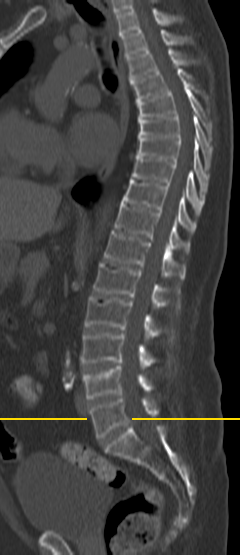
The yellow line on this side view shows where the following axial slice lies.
The line runs through the body of L5.
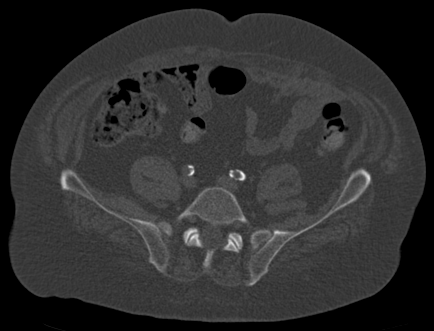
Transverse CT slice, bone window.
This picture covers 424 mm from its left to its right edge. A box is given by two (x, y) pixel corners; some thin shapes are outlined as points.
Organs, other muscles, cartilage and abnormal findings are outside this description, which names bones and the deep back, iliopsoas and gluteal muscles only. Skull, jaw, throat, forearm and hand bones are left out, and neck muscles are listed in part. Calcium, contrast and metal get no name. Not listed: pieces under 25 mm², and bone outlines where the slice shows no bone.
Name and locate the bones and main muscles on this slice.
The L5 vertebra is at (179, 187)-(245, 224) and (188, 234)-(201, 246) and (203, 250)-(213, 266) and (225, 239)-(238, 250). Left iliac bone at outline (357, 168) (364, 168) (370, 174) (370, 183) (358, 200) (286, 241) (274, 254) (267, 272) (248, 286) (246, 282) (251, 277) (249, 259) (269, 240) (274, 230) (294, 231) (315, 222) (336, 203) (348, 177). The right iliac bone is at outline (65, 168) (73, 170) (91, 193) (108, 207) (135, 219) (151, 221) (158, 227) (170, 256) (165, 273) (149, 261) (148, 247) (133, 226) (85, 196) (63, 189) (60, 174). Sacrum at (249, 228)-(271, 249) and (157, 221)-(171, 235) and (234, 234)-(241, 243). Left paraspinal muscles: (215, 256)-(244, 284). The right paraspinal muscles are at (172, 245)-(201, 280). Left gluteus maximus at (285, 259)-(316, 273). The right gluteus maximus is at (120, 259)-(142, 269). Left gluteus medius at outline (365, 194) (370, 194) (367, 223) (355, 237) (328, 244) (294, 263) (277, 264) (280, 254) (292, 242) (324, 227). The right gluteus medius is at outline (63, 194) (79, 197) (95, 210) (130, 228) (141, 239) (144, 253) (138, 255) (102, 233) (74, 223) (66, 212). The left psoas muscle is at (257, 165)-(299, 210). The left iliacus muscle is at outline (343, 176) (344, 186) (338, 198) (322, 215) (293, 227) (277, 226) (277, 222) (299, 211) (308, 213) (315, 210). The right psoas muscle is at (132, 157)-(178, 200). Right iliacus muscle at (95, 193)-(147, 216).